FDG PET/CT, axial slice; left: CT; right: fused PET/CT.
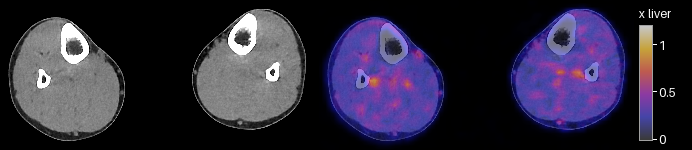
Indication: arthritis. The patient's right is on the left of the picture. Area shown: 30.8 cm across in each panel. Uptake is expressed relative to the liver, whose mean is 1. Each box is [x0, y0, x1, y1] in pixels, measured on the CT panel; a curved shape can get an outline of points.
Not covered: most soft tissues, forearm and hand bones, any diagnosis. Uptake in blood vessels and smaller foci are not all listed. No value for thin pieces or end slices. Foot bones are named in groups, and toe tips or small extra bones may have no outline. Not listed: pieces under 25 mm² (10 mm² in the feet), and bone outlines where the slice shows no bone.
The slice passes through the lower legs.
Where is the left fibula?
At [265, 62, 280, 81].
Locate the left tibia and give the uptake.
At [228, 13, 257, 55]; mean uptake 0.1 times the liver's.
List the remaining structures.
Right tibia: [61, 22, 88, 64]; mean uptake 0.1 times the liver's
Right fibula: [36, 69, 49, 87]